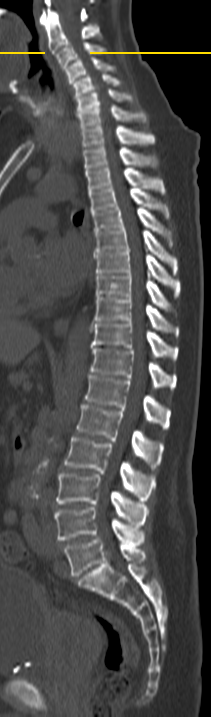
The yellow line on this side view shows where the following axial slice lies.
The line crosses the C3 vertebral body.
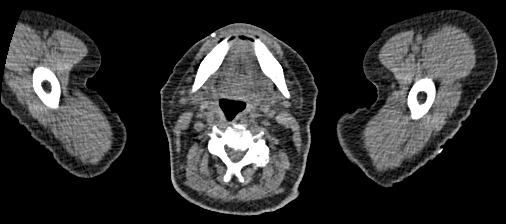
CT, axial slice, soft-tissue window.
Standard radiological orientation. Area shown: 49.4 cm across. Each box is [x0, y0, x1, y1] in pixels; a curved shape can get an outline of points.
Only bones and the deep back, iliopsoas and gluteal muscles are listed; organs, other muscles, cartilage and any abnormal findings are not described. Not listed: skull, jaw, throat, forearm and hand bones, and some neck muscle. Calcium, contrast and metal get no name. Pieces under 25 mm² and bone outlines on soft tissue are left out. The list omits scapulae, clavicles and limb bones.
Labeled structures:
- Part of C2: [235, 125, 243, 128]
- C3: [209, 128, 268, 182]